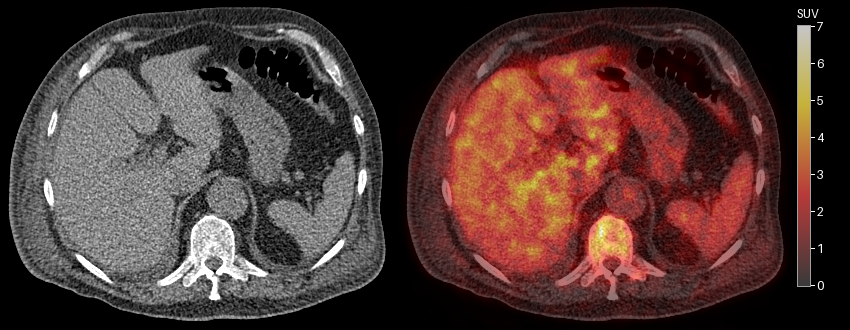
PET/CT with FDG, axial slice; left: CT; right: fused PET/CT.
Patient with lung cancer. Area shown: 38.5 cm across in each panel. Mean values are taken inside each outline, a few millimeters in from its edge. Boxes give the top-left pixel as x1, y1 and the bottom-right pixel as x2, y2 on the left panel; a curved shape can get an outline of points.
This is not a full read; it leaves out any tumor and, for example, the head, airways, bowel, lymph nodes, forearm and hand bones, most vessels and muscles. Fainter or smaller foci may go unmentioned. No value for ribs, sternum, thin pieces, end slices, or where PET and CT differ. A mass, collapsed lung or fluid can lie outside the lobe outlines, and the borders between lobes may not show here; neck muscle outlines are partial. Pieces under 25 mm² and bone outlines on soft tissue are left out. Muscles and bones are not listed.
Abdomen.
Liver x1=52 y1=47 x2=221 y2=270: SUVmean 3.1. Spleen, x1=268 y1=151 x2=355 y2=254, SUVmean 2.3. Stomach x1=194 y1=62 x2=290 y2=183: SUVmean 1.8; within 1 cm of its outline or inside it: peak SUV 4.7 in this picture. The aorta is at x1=206 y1=181 x2=247 y2=217, SUVmean 1.7. Inferior vena cava, x1=168 y1=178 x2=188 y2=193, SUVmean 2.2. Portal and splenic vein at x1=128 y1=145 x2=167 y2=166.